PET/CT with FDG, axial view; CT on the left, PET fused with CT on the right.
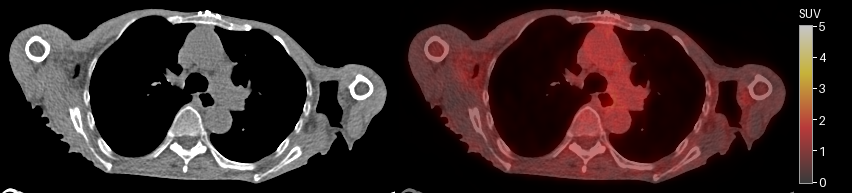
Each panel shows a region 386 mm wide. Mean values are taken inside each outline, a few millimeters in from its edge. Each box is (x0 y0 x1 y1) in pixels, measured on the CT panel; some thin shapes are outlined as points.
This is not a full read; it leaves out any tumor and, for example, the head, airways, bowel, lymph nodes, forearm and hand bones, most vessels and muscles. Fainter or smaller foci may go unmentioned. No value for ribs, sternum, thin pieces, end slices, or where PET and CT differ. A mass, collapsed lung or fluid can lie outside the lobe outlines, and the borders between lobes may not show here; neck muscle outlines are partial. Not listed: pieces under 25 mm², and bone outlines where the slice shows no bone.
The slice passes through the chest.
Anatomy and uptake:
- Left lower lobe: (210 113 286 162); SUVmean 0.4
- Right lower lobe: (101 95 189 155); SUVmean 0.3
- Left upper lobe: (215 29 305 134); SUVmean 0.3
- Right upper lobe: (90 16 194 132); SUVmean 0.3
- Aorta: (187 30 223 68) and (204 107 231 134); SUVmean 1.5
- Pulmonary artery: (212 67 239 109); SUVmean 1.5
- Left deep back muscles: (190 156 217 174); SUVmean 0.9
- Right deep back muscles: (156 153 182 169); SUVmean 0.9
- Left humerus: (349 74 372 99); SUVmean 0.9
- Right humerus: (25 35 49 61); SUVmean 1.0
- Left scapula: (255 146 300 179)
- Right scapula: outline 75,107 79,111 87,139 95,145 94,152 107,162 109,167 96,157 87,145 85,138 75,128 70,113 70,109
- Sternum: (179 13 231 28)
- Vertebrae (parts of two levels): (170 107 203 135) and (172 143 182 149) and (192 143 203 151) and (170 146 205 163); SUVmean 1.4
- Right ribs: (116 20 132 38) and (89 59 95 75) and (84 92 89 103) and (87 113 94 129) and (153 132 172 156) and (98 139 111 157)
- Left ribs: (275 36 289 54) and (306 82 311 94) and (303 102 309 114) and (295 121 300 132) and outline 205,135 208,142 224,158 229,161 248,164 252,168 222,166 205,144 203,140 and (276 138 288 155)